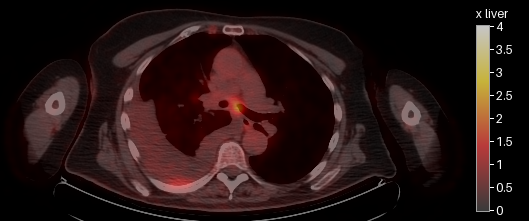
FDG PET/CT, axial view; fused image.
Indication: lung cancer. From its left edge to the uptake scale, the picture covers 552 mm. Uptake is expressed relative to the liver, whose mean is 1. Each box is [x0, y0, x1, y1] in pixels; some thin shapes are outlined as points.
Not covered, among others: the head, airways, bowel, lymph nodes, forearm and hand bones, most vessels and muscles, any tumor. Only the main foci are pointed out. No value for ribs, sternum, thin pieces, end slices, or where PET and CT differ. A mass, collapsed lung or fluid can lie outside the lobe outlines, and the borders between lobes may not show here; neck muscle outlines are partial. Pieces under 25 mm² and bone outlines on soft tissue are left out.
The slice passes through the chest.
| Structure | Location | Uptake |
|---|---|---|
| lower lobe of the left lung | [249, 133, 328, 182] and [254, 124, 262, 130] | about 0.2 x liver |
| lower lobe of the right lung | [222, 116, 227, 120] | - |
| upper lobe of the left lung | [236, 35, 333, 143] | about 0.2 x liver |
| upper lobe of the right lung | [141, 33, 229, 117] and [181, 127, 194, 139] | about 0.3 x liver |
| aorta | [213, 48, 242, 78] and [243, 129, 267, 155] | about 0.7 x liver |
| pulmonary artery | [212, 71, 262, 107] | about 0.7 x liver |
| left paraspinal muscles | [236, 183, 265, 197] | about 0.4 x liver |
| right paraspinal muscles | [200, 182, 226, 197] | about 0.4 x liver |
| left humerus | [402, 101, 419, 124] | about 0.2 x liver |
| right humerus | [46, 91, 65, 114] | about 0.3 x liver |
| left scapula | [312, 167, 339, 189] | - |
| right scapula | [133, 180, 149, 194] | - |
| sternum | [223, 25, 243, 34] | - |
| vertebrae (parts of two levels) | [218, 143, 245, 169] and [218, 173, 225, 177] and [217, 175, 247, 191] | about 0.6 x liver |
| right ribs | [170, 35, 181, 44] and [137, 58, 150, 74] and [124, 89, 132, 101] and [122, 114, 129, 130] and [129, 141, 139, 161] and outline 216,167 217,171 205,183 186,192 161,189 152,182 155,180 170,186 184,186 210,174 | - |
| left ribs | [291, 48, 310, 63] and [323, 77, 333, 90] and [334, 105, 340, 121] and [328, 134, 337, 151] and [306, 162, 324, 181] | - |
A focus of increased uptake lies in the chest, near the midline, next to the pulmonary artery, at [230, 98, 244, 113]; up to 2.3 x liver.